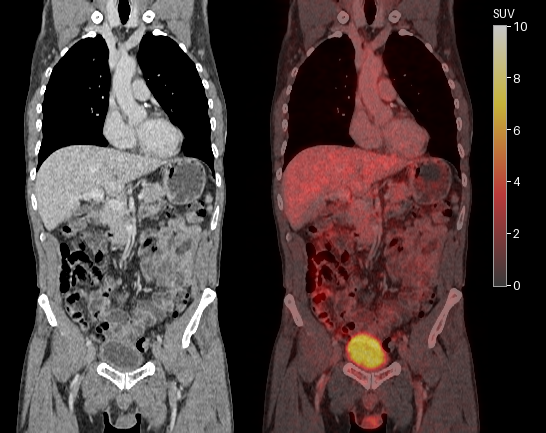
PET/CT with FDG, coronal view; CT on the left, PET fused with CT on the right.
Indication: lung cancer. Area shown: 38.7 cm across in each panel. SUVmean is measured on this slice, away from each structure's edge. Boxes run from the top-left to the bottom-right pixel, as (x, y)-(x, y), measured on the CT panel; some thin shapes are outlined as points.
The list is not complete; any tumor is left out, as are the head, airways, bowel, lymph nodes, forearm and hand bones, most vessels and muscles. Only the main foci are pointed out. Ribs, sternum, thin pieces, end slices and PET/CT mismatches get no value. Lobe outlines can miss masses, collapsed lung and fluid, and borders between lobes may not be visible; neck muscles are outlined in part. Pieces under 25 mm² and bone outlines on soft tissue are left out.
The plane lies in the middle of the trunk.
| Structure | Location | Uptake |
|---|---|---|
| urinary bladder | (100, 339)-(142, 370) | peak SUV 8.0 in this picture |
| gallbladder | (70, 204)-(87, 216) | - |
| liver | (35, 144)-(166, 230) | SUVmean about 2.6 |
| left lower lobe | (181, 122)-(213, 171) | SUVmean about 0.3, well below the liver |
| right lower lobe | (37, 122)-(107, 168) | SUVmean about 0.3, well below the liver |
| right middle lobe | (42, 96)-(107, 130) | SUVmean about 0.5, well below the liver |
| left upper lobe | (137, 34)-(208, 134) | SUVmean about 0.4, well below the liver |
| right upper lobe | (45, 36)-(108, 100) | SUVmean about 0.4, well below the liver |
| pancreas | (95, 204)-(125, 228) and (141, 184)-(164, 201) and (120, 199)-(124, 201) | SUVmean about 2.0, below the liver |
| spleen | (205, 195)-(211, 201) and (208, 204)-(211, 207) | - |
| left thyroid lobe | (126, 2)-(136, 27) | - |
| right thyroid lobe | (107, 0)-(119, 25) | SUVmean about 1.3, below the liver |
| myocardium | outline (156, 114) (168, 118) (181, 131) (182, 140) (177, 153) (174, 155) (153, 155) (143, 151) (137, 143) (136, 131) (140, 138) (155, 150) (169, 150) (172, 147) (175, 140) (174, 131) (162, 121) (153, 119) | SUVmean about 1.6, below the liver |
| right atrium | (103, 109)-(134, 147) | SUVmean about 1.7, below the liver |
| left ventricle | (136, 118)-(174, 149) | SUVmean about 1.9, below the liver |
| aorta | (112, 56)-(143, 123) | SUVmean about 2.0, below the liver |
| left external iliac artery | (156, 336)-(161, 342) | - |
| right external iliac or femoral artery | (86, 339)-(91, 346) | - |
| left external iliac or femoral vein | (152, 341)-(161, 357) | SUVmean about 1.5, below the liver |
| right external iliac or femoral vein | (86, 345)-(94, 363) | SUVmean about 1.3, below the liver |
| portal and splenic vein | (70, 189)-(103, 200) and (106, 199)-(124, 209) and (137, 193)-(143, 200) | SUVmean about 2.1, below the liver |
| pulmonary artery | (131, 79)-(149, 100) | SUVmean about 2.0, below the liver |
| left gluteus medius | (208, 311)-(216, 344) | - |
| left gluteus minimus | (195, 311)-(209, 346) | SUVmean about 0.8 |
| right gluteus minimus | (43, 317)-(44, 321) | - |
| left iliopsoas | (161, 300)-(198, 385) | SUVmean about 0.8 |
| right iliopsoas | (52, 311)-(85, 381) | SUVmean about 0.9 |
| left ilium | outline (207, 287) (215, 295) (201, 309) (196, 329) (190, 334) (187, 346) (183, 348) (182, 339) (186, 326) (196, 314) (202, 292) | SUVmean about 1.4 |
| left pubic bone | (125, 362)-(154, 389) | SUVmean about 1.6 |
| right pubic bone | (97, 362)-(124, 389) | SUVmean about 2.0 |
| right ilium | (38, 294)-(56, 325) | SUVmean about 1.1 |
| left clavicle | (143, 11)-(153, 21) | SUVmean about 0.9 |
| right clavicle | (92, 11)-(101, 23) | SUVmean about 1.2 |
| right ribs | (82, 32)-(94, 38) and (60, 49)-(67, 55) and (45, 67)-(51, 76) and (41, 86)-(44, 95) and (37, 105)-(40, 111) and (36, 120)-(40, 130) and (35, 141)-(40, 153) and (31, 167)-(34, 179) and (31, 193)-(35, 207) | - |
| left ribs | (153, 30)-(165, 35) and (179, 43)-(185, 51) and (196, 64)-(201, 70) and (202, 81)-(207, 87) and (208, 99)-(211, 108) and (210, 118)-(213, 130) and (211, 142)-(217, 156) and (216, 172)-(220, 185) and (211, 206)-(218, 226) | - |